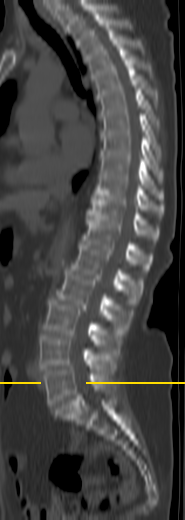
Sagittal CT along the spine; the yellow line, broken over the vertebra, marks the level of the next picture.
The slice is at L5.
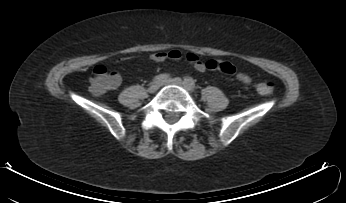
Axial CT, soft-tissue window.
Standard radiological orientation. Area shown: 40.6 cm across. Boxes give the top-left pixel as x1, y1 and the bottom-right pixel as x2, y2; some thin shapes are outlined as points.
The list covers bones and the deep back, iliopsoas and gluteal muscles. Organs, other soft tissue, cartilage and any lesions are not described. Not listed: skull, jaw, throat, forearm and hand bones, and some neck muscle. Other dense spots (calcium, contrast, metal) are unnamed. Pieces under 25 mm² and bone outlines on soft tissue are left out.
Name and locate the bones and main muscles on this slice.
On this slice:
L5 vertebra: outline 166,86 183,89 196,107 208,116 192,119 190,126 175,131 170,149 167,145 168,134 157,126 149,127 152,116 143,109
Left ilium: outline 269,102 272,105 263,114 243,125 228,143 224,142 220,133 225,119
Right ilium: outline 73,94 116,113 124,130 123,135 116,137 99,116 77,103
Left deep back muscles: x1=176 y1=134 x2=216 y2=159
Right deep back muscles: x1=126 y1=125 x2=165 y2=157
Right gluteus medius: x1=87 y1=111 x2=103 y2=125
Left psoas: x1=201 y1=87 x2=226 y2=110
Right psoas: x1=119 y1=86 x2=146 y2=107